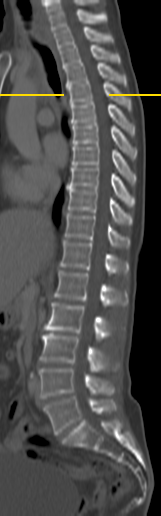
Sagittal CT along the spine; the yellow line, broken over the vertebra, marks the level of the next picture.
The slice is at T5.
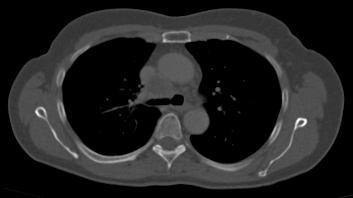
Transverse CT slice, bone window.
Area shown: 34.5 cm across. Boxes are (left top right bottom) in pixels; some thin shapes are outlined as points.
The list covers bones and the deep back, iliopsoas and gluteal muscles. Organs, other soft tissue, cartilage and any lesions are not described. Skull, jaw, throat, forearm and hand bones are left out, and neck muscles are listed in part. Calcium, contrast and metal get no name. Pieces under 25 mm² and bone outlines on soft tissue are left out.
| Structure | Location |
|---|---|
| T5 | (155 112 182 139) and (152 146 185 165) |
| left rib 2 | (223 36 236 39) |
| left rib 3 | (266 56 281 76) |
| left rib 4 | (282 89 287 110) |
| left rib 5 | (268 122 281 145) |
| left rib 6 | (200 157 248 170) |
| right rib 3 | (71 45 88 62) |
| right rib 4 | (57 69 63 85) |
| right rib 5 | (57 100 65 122) |
| right rib 6 | outline 153,138 153,141 134,158 117,162 94,161 77,144 77,142 82,143 100,156 113,157 132,153 144,147 |
| sternum | (161 31 191 42) |
| left scapula | (259 117 306 176) |
| right scapula | (35 106 77 157) |
| left paraspinal muscles | (174 156 202 173) |
| right paraspinal muscles | (135 154 165 172) |